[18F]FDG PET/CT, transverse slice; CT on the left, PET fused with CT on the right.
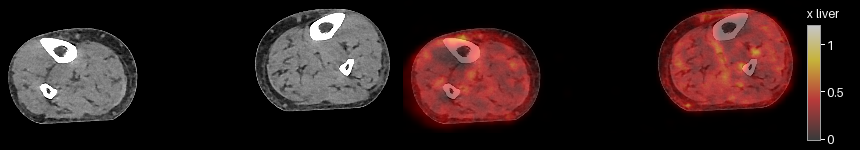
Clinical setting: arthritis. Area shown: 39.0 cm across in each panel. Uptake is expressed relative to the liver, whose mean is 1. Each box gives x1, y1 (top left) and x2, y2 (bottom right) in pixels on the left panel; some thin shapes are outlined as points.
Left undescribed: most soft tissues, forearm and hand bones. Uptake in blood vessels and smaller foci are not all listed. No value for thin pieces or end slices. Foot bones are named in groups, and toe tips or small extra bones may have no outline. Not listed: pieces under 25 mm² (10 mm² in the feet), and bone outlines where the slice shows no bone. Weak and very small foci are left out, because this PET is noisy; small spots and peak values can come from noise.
Lower legs.
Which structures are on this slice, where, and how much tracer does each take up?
The left fibula is at x1=340 y1=59 x2=353 y2=75. The right fibula is at x1=41 y1=83 x2=57 y2=98. Left tibia, x1=310 y1=13 x2=344 y2=41, about 0.1 x liver. Right tibia, x1=41 y1=37 x2=77 y2=62, about 0.3 x liver.